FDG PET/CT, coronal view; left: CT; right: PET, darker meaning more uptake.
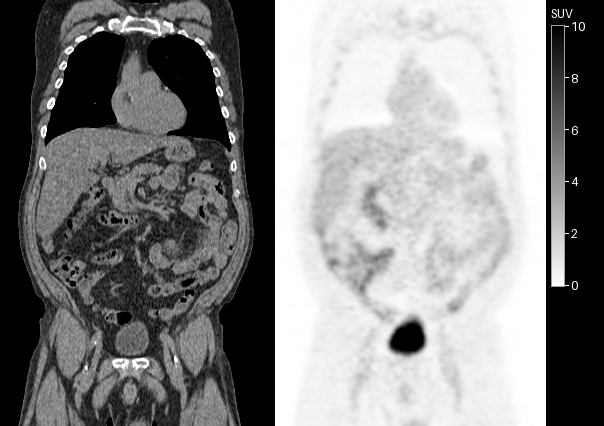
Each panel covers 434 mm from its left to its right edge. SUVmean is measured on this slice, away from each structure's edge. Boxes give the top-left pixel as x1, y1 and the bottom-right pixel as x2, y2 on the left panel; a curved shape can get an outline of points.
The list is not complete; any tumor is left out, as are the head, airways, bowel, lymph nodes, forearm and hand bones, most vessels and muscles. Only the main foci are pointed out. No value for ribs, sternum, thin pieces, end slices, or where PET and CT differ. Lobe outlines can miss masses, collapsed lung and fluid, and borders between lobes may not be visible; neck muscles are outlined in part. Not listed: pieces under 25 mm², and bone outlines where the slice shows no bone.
The plane lies in the middle of the trunk.
Outlined structures:
- Urinary bladder: x1=115 y1=323 x2=147 y2=354; peak above SUV 10, the top of the scale
- Gallbladder: x1=90 y1=175 x2=96 y2=183
- Liver: outline 78,128 115,129 116,131 155,135 156,137 180,137 181,140 174,144 160,145 126,164 112,162 109,153 101,157 96,166 89,169 89,172 92,173 92,179 89,180 91,185 88,189 79,193 75,199 75,204 57,228 50,234 43,234 42,237 36,230 36,212 43,178 48,166 46,164 46,146 63,133; SUVmean 2.2
- Left lower lobe: x1=170 y1=128 x2=228 y2=147; SUVmean 0.0, well below the liver
- Right lower lobe: outline 69,122 100,122 105,125 101,127 70,128 60,132 46,142 48,126 59,126; SUVmean 0.5, well below the liver
- Right middle lobe: x1=48 y1=83 x2=115 y2=125; SUVmean 0.3, well below the liver
- Left upper lobe: x1=148 y1=36 x2=225 y2=130; SUVmean 0.3, well below the liver
- Right upper lobe: x1=60 y1=32 x2=124 y2=87; SUVmean 0.3, well below the liver
- Pancreas: outline 145,161 156,163 161,168 153,174 137,174 136,177 128,180 126,198 131,205 134,205 134,209 120,211 113,204 109,190 114,185 116,178 126,175 135,165; SUVmean 1.9, similar to the liver
- Stomach: x1=164 y1=139 x2=195 y2=160; SUVmean 1.7, below the liver
- Myocardium: x1=143 y1=90 x2=188 y2=132; SUVmean 1.1, below the liver
- Right atrium: x1=109 y1=84 x2=139 y2=128; SUVmean 1.7, below the liver
- Left ventricle: x1=152 y1=96 x2=182 y2=128; SUVmean 1.4, below the liver
- Right ventricle: x1=134 y1=103 x2=146 y2=130; SUVmean 1.6, below the liver
- Aorta: x1=121 y1=58 x2=139 y2=100; SUVmean 1.8, below the liver
- Left external iliac or femoral artery: outline 162,332 169,334 172,338 181,366 180,376 178,376 175,369 173,351 168,343 163,341 161,337
- Right external iliac or femoral artery: x1=90 y1=330 x2=100 y2=346
- Right femoral artery: x1=84 y1=366 x2=85 y2=372
- Left external iliac or femoral vein: x1=163 y1=345 x2=174 y2=372; SUVmean 1.5, below the liver
- Right external iliac or femoral vein: x1=90 y1=340 x2=101 y2=372
- Portal and splenic vein: x1=129 y1=178 x2=142 y2=185 and x1=100 y1=156 x2=106 y2=164
- Main pulmonary artery: x1=140 y1=71 x2=159 y2=95; SUVmean 1.7, below the liver
- Left iliopsoas: x1=178 y1=317 x2=206 y2=372; SUVmean 0.8
- Right iliopsoas: x1=58 y1=313 x2=89 y2=376; SUVmean 0.7
- Left pubic bone near the pubic tubercle: x1=132 y1=358 x2=148 y2=369; SUVmean 1.1
- Right pubic bone near the pubic tubercle: x1=112 y1=358 x2=127 y2=367; SUVmean 1.5
- Sternum: x1=122 y1=17 x2=159 y2=35
- Right ribs: x1=93 y1=28 x2=103 y2=33 and x1=76 y1=36 x2=85 y2=42 and x1=65 y1=47 x2=73 y2=53 and x1=60 y1=62 x2=66 y2=70 and x1=55 y1=79 x2=61 y2=87 and x1=48 y1=98 x2=54 y2=108 and x1=41 y1=126 x2=45 y2=138 and x1=39 y1=158 x2=45 y2=168
- Left ribs: x1=178 y1=32 x2=186 y2=37 and x1=195 y1=39 x2=203 y2=44 and x1=205 y1=51 x2=213 y2=59 and x1=213 y1=68 x2=219 y2=76 and x1=215 y1=86 x2=221 y2=97 and x1=221 y1=107 x2=228 y2=117 and x1=229 y1=133 x2=233 y2=144 and x1=231 y1=160 x2=235 y2=170
Further areas of uptake in the abdomen or pelvis: x1=89 y1=250 x2=116 y2=264, x1=84 y1=268 x2=98 y2=292, x1=89 y1=203 x2=107 y2=215, x1=90 y1=188 x2=100 y2=200, x1=101 y1=218 x2=109 y2=226 and x1=54 y1=259 x2=62 y2=265; highest among them: peak SUV 5.9 in this picture.